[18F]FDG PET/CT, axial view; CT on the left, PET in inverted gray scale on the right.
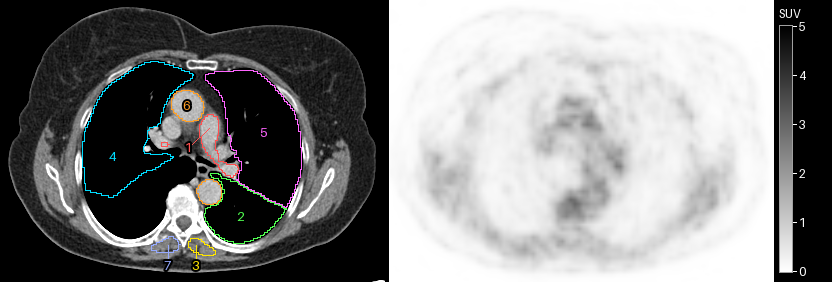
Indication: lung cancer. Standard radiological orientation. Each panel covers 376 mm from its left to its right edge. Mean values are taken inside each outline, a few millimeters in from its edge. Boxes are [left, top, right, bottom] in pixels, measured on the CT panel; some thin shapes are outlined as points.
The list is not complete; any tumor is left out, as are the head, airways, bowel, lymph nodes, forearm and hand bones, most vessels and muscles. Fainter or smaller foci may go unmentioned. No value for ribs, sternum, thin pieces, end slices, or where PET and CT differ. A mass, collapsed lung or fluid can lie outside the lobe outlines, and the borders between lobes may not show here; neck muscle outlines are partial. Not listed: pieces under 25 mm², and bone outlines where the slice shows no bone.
The slice passes through the chest.
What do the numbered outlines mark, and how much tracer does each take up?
1: pulmonary artery, SUVmean 1.6
2: left lower lobe, SUVmean 0.3
3: left deep back muscles, SUVmean 1.1
4: right upper lobe, SUVmean 0.4
5: left upper lobe, SUVmean 0.4
6: aorta, SUVmean 1.6
7: right deep back muscles, SUVmean 1.3
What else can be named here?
Right lower lobe: [85, 158, 193, 238]; SUVmean 0.3
Left scapula: [298, 169, 333, 216]
Right scapula: [46, 164, 72, 211]
Sternum: [186, 60, 217, 69]
Vertebrae (parts of two levels): [167, 185, 200, 232] and [173, 231, 193, 244] and [156, 236, 164, 240]
Right ribs: [108, 68, 129, 81] and [81, 108, 90, 127] and [76, 153, 81, 184] and outline 84,205 105,230 122,239 137,239 151,232 166,212 169,220 151,242 119,246 105,240 94,229
Left ribs: [278, 87, 297, 110] and [302, 141, 307, 163] and [287, 184, 301, 217] and outline 201,213 205,224 218,238 230,244 257,244 257,247 246,252 236,252 213,245 199,224 198,218